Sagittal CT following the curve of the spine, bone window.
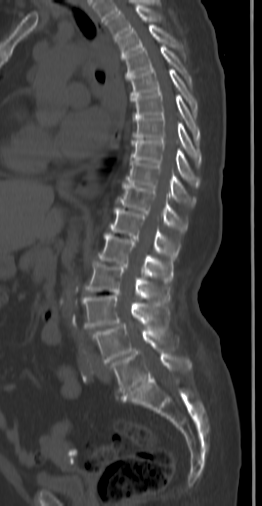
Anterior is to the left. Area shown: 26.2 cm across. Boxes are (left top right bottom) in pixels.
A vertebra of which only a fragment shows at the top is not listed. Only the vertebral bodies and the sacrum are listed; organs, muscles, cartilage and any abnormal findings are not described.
T2 at (94 0 115 17) (cut by the top edge). The T3 vertebra is at (108 15 129 35). T4 at (118 33 140 54). T5 at (126 51 150 74). T6 at (131 73 158 94). T7 at (135 96 162 116). The T8 vertebra is at (137 118 164 138). T9: (135 141 163 162). The T10 vertebra is at (130 163 159 185). T11: (123 186 154 211). The T12 vertebra is at (112 211 143 235). The L1 vertebra is at (101 236 132 263). L2: (90 264 121 291). The L3 vertebra is at (85 295 117 325). L4: (96 326 130 359). L5: (113 354 148 391). The sacrum and coccyx are at (122 374 208 485).